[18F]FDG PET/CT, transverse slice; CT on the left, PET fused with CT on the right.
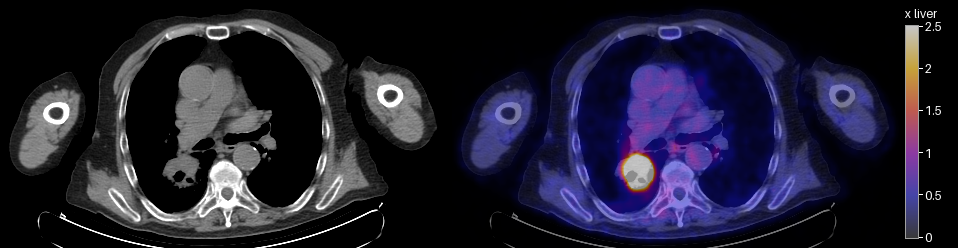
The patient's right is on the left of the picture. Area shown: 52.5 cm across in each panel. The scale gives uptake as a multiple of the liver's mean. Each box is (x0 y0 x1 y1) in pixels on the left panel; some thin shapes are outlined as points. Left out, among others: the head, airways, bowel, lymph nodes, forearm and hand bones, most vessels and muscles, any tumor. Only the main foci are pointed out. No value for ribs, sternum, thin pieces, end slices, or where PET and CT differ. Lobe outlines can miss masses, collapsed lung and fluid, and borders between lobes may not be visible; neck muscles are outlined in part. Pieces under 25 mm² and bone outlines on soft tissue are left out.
Thoracic level.
The left lower lobe is at (247 142 318 206), mean uptake 0.3 times the liver's. The right lower lobe is at outline 209,150 214,152 214,156 205,175 207,180 203,191 194,204 180,212 167,213 149,199 140,182 159,175 162,180 182,191 195,188 202,177 202,166 194,155 196,152 203,154, mean uptake 0.4 times the liver's. Left upper lobe (220 32 321 154): mean uptake 0.2 times the liver's. The right upper lobe is at (126 36 204 181), mean uptake 0.2 times the liver's. Aorta (179 65 212 99) and (233 143 259 169): mean uptake 0.7 times the liver's. Pulmonary artery (181 70 232 143) and (265 137 274 147): mean uptake 0.7 times the liver's. Left deep back muscles, (232 209 259 223), mean uptake 0.5 times the liver's. Right deep back muscles, (196 210 223 225), mean uptake 0.6 times the liver's. Left humerus, (378 85 402 106), mean uptake 0.2 times the liver's. The right humerus is at (43 102 68 124), mean uptake 0.3 times the liver's. Left scapula: outline 338,176 341,176 342,180 333,198 324,207 318,208 316,205. Right scapula: outline 110,188 114,188 128,206 139,215 138,220 116,204 109,194. Sternum at (206 26 229 39). The vertebrae (parts of two levels) are at (210 161 240 180) and outline 238,178 239,193 258,208 255,213 236,204 216,206 203,216 199,215 214,195 215,180 220,184 222,180 231,182 and (222 206 233 225). Right ribs at (119 89 128 118) and (120 135 127 153) and (125 166 136 186) and (195 185 212 210) and outline 145,201 148,201 166,214 180,215 180,219 164,220 158,218 146,208 143,203. Left ribs: (314 81 324 104) and (322 123 328 138) and (316 155 325 174) and (241 181 254 199) and (287 190 313 211).
Focal uptake in the right lung field, in or next to the right lower lobe, at (169 152 203 191): peak above 2.5 times the liver's mean, the top of the scale.